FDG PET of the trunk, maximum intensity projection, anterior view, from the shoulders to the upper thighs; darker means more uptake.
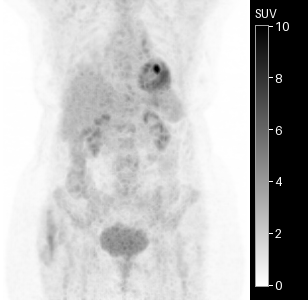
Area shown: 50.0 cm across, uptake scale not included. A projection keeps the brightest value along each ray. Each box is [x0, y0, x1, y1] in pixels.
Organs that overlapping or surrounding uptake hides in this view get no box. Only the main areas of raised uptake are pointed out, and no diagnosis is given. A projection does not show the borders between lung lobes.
Organs that stand out:
- Heart: [107, 52, 171, 98]; peak SUV 6.6 in this picture
- Liver: [60, 68, 157, 146]; projected value about SUV 2.6
- Spleen: [146, 85, 183, 126]; projected value about SUV 2.3
- Left kidney: [133, 103, 172, 155]; peak SUV 5.1 in this picture
- Right kidney: [80, 104, 118, 159]; peak SUV 5.0 in this picture
- Urinary bladder: [98, 223, 150, 266]; peak SUV 5.4 in this picture
There is a focus of increased uptake in the chest, left of the midline (peak over SUV 10, where the scale ends), at [152, 63, 160, 75]. There is a focus of increased uptake in the chest, left of the midline (peak SUV 3.7 in this picture), at [142, 47, 149, 54].